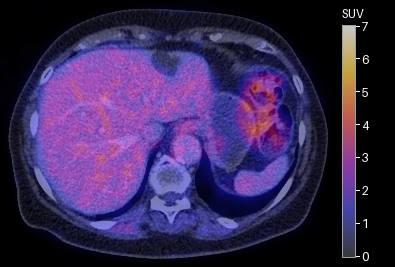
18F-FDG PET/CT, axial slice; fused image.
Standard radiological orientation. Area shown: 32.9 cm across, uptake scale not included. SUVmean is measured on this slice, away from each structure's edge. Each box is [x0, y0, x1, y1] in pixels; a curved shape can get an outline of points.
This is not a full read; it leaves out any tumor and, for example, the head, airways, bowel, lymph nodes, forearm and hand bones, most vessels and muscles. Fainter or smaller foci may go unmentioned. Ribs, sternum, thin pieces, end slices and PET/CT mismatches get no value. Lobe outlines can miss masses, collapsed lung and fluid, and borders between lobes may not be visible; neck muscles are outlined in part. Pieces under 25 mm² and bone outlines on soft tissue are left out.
Level of the lung bases and upper abdomen.
Structures:
Liver: [37, 49, 211, 213]; SUVmean 2.6
Left lower lobe: outline 203,152 213,182 223,193 232,196 262,196 285,178 291,166 293,168 278,192 255,212 222,215 197,190 196,176; SUVmean 0.7
Right lower lobe: [100, 159, 151, 216]
Spleen: [234, 157, 287, 195]; SUVmean 2.0
Stomach: [194, 91, 255, 168]; SUVmean 1.7; in or next to it: peak SUV 4.3 in this picture
Aorta: [172, 134, 201, 164]; SUVmean 2.2
Inferior vena cava: [142, 123, 162, 142]; SUVmean 2.0
Left deep back muscles: [176, 213, 221, 238]; SUVmean 1.2
Right deep back muscles: [117, 213, 165, 236]; SUVmean 1.4
Vertebrae (parts of two levels): [151, 176, 190, 193] and [152, 197, 161, 202] and [151, 203, 188, 221]
Right ribs: [77, 43, 84, 48] and [40, 68, 51, 84] and [31, 112, 36, 135] and [35, 169, 54, 199] and [92, 222, 115, 228]
Left ribs: [257, 42, 275, 53] and [294, 76, 302, 93] and [299, 123, 304, 145] and [266, 179, 290, 210] and [217, 218, 236, 227]